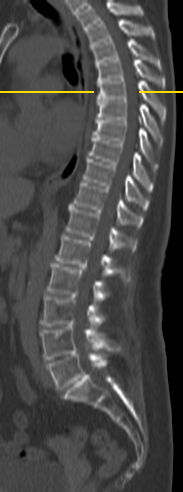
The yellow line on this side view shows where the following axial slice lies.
The line runs through the body of T6.
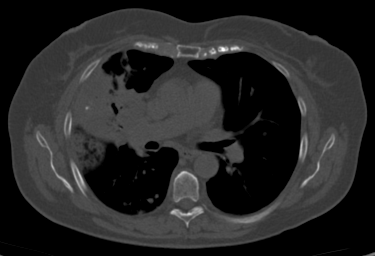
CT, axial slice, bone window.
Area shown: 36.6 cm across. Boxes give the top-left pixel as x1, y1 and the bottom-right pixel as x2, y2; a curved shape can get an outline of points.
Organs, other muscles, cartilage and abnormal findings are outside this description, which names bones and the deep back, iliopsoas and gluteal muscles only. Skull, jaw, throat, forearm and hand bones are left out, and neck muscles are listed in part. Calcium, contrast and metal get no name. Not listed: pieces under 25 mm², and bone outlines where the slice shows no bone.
Structures:
- T6 vertebra: x1=172 y1=171 x2=198 y2=202 and x1=169 y1=208 x2=202 y2=224
- Left 3rd rib: x1=234 y1=46 x2=242 y2=50
- Left 4th rib: x1=274 y1=63 x2=288 y2=77
- Left 5th rib: x1=299 y1=97 x2=305 y2=116
- Left 6th rib: x1=299 y1=134 x2=307 y2=162
- Left 7th rib: x1=213 y1=206 x2=273 y2=222
- Right 3rd rib: x1=134 y1=42 x2=142 y2=47
- Right 4th rib: x1=80 y1=60 x2=99 y2=82
- Right 5th rib: x1=65 y1=112 x2=71 y2=137
- Right 6th rib: x1=71 y1=163 x2=87 y2=198
- Sternum: x1=173 y1=45 x2=204 y2=57
- Left scapula: x1=302 y1=135 x2=334 y2=185
- Right scapula: x1=36 y1=132 x2=71 y2=190
- Left deep back muscles: x1=191 y1=217 x2=224 y2=233
- Right deep back muscles: x1=148 y1=217 x2=182 y2=234